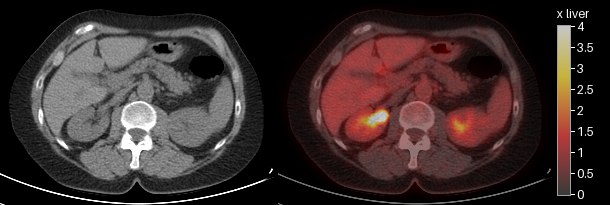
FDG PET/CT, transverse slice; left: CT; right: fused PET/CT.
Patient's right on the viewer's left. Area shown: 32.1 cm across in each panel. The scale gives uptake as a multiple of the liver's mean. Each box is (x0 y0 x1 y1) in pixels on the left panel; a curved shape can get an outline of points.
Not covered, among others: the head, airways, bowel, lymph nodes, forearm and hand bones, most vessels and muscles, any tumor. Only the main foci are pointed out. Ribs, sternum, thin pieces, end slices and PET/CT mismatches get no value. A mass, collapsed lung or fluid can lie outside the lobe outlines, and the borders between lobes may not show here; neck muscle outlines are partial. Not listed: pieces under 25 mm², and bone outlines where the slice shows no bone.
Abdominal level.
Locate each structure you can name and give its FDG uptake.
Left adrenal gland: (165 93 175 95). Gallbladder: (76 73 84 76). Left kidney, (168 108 205 147), mean uptake 1.4 times the liver's. The right kidney is at (67 107 108 140), mean uptake 1.5 times the liver's. Liver, (43 36 147 134), here 1.0 times the whole liver's mean. The pancreas is at outline 145,58 171,67 180,73 183,80 189,81 191,77 189,81 194,84 189,87 188,92 173,92 149,67 131,72 126,83 121,83 123,73 133,63, mean uptake 0.6 times the liver's. Spleen, (200 77 232 135), mean uptake 0.8 times the liver's. Stomach (148 41 184 62): mean uptake 0.7 times the liver's. Aorta (137 82 153 99): mean uptake 0.8 times the liver's. Inferior vena cava: (116 89 126 97). Portal and splenic vein at (108 76 122 83). Left deep back muscles, (141 146 188 176), mean uptake 0.3 times the liver's. The right deep back muscles are at (83 146 129 176), mean uptake 0.3 times the liver's. Left psoas: (156 111 166 136). The right psoas is at (111 111 118 136). The vertebrae (parts of two levels) are at (121 101 155 130) and (118 133 129 147) and (145 135 152 149) and (125 141 147 168). Right ribs at (36 77 42 88) and (39 109 42 123) and (57 139 67 149). Left ribs at (235 101 240 115) and (215 140 225 149).
On PET there is increased uptake at (176 121 188 131), in or next to the left kidney (peak uptake 2.4 times the liver's mean). On PET there is increased uptake at (82 110 110 127), in or next to the right kidney (peak above 4 times the liver's mean, the top of the scale).